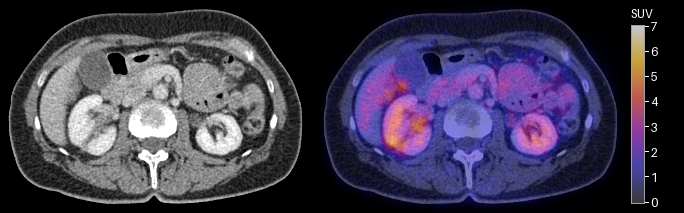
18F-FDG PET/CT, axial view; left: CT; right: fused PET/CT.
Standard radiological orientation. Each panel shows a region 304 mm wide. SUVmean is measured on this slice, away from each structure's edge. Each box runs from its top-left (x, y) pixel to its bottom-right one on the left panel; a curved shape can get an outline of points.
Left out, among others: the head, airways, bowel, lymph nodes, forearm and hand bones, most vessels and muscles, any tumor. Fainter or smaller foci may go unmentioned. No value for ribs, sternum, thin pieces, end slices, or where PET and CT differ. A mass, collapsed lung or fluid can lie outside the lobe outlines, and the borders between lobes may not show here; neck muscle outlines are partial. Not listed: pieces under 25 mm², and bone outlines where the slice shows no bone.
Abdominal level.
Structures:
- Gallbladder: (78, 52) to (108, 88); SUVmean about 1.6
- Left kidney: (195, 113) to (242, 154); SUVmean about 3.0
- Right kidney: (67, 95) to (116, 154); SUVmean about 3.5
- Liver: (40, 58) to (80, 144); SUVmean about 2.2
- Pancreas: (124, 62) to (163, 89); SUVmean about 2.1
- Stomach: (126, 49) to (165, 69); SUVmean about 0.9
- Aorta: (152, 84) to (168, 98)
- Inferior vena cava: (123, 90) to (145, 106)
- Portal and splenic vein: (151, 65) to (168, 80)
- Left deep back muscles: (160, 158) to (228, 192); SUVmean about 0.8
- Right deep back muscles: (77, 159) to (148, 191); SUVmean about 0.9
- Left psoas: (178, 115) to (190, 146)
- Right psoas: (115, 118) to (128, 148)
- Vertebra: (129, 113) to (176, 137) and outline (144, 150) (151, 155) (158, 152) (167, 153) (167, 158) (157, 162) (156, 186) (154, 188) (151, 167) (147, 161) (138, 157)
- Right ribs: (38, 73) to (45, 84) and (35, 118) to (39, 128)
- Left ribs: (268, 81) to (273, 91) and (271, 115) to (276, 126)
Increased uptake in or close to the right kidney lies at (74, 136) to (82, 144) and (100, 122) to (106, 129); highest among them: peak SUV 5.0 in this picture.